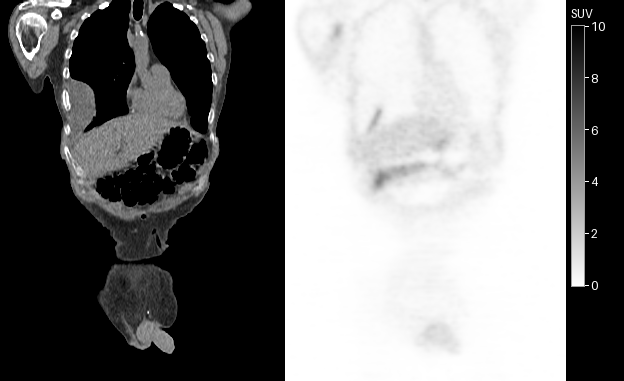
PET/CT with FDG, coronal view; CT on the left, PET in inverted gray scale on the right.
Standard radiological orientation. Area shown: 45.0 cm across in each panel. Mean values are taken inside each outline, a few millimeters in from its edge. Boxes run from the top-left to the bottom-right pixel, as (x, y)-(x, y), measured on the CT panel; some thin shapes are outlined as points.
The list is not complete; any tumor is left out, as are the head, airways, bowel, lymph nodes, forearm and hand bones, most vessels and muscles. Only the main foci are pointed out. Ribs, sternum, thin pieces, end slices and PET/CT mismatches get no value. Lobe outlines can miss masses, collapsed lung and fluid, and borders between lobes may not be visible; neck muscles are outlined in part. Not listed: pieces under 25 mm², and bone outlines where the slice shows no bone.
The plane lies in the front part of the trunk.
Liver, (74, 114)-(176, 183), SUVmean about 1.5 away from the focus. Left lower lobe at (193, 124)-(206, 132). Right middle lobe, (91, 81)-(127, 127), SUVmean about 0.3. Left upper lobe, (148, 4)-(211, 127), SUVmean about 0.2. Right upper lobe (69, 0)-(134, 85): SUVmean about 0.3. Stomach, (137, 126)-(191, 168), SUVmean about 0.7. Myocardium (156, 88)-(187, 117): SUVmean about 0.8. Right atrium, (124, 77)-(138, 106), SUVmean about 0.6. Left ventricle, (165, 94)-(183, 115), SUVmean about 0.8. Right ventricle, (135, 75)-(172, 115), SUVmean about 0.9. Aorta (133, 36)-(148, 82): SUVmean about 1.1. Pulmonary artery (151, 64)-(168, 76): SUVmean about 0.8. The right clavicle is at (34, 0)-(69, 7), SUVmean about 0.6. Right humerus (16, 11)-(46, 59): SUVmean about 0.4. Right scapula, (19, 0)-(35, 10) and (51, 8)-(60, 18), SUVmean about 0.5. Right ribs: (99, 2)-(108, 8) and (82, 13)-(89, 20) and (71, 32)-(77, 38) and (65, 49)-(71, 57) and (63, 68)-(68, 78) and (63, 90)-(68, 110) and (64, 126)-(68, 134) and (65, 148)-(70, 157). Left ribs: (173, 4)-(181, 10) and (190, 17)-(196, 23) and (201, 34)-(206, 42) and (207, 54)-(212, 61) and (212, 73)-(215, 83) and (208, 109)-(212, 123) and (210, 133)-(215, 144).
There is a focus of increased uptake at the edge of the liver (peak SUV 4.8 in this picture), at (91, 173)-(101, 185). There is a focus of increased uptake in the chest, right of the midline, next to the right middle lobe (peak SUV 3.1 in this picture), at (89, 111)-(95, 123). A focus of increased uptake lies at the level of the chest, 13 cm right of the midline, at (50, 28)-(54, 35); peak SUV 2.9 in this picture.